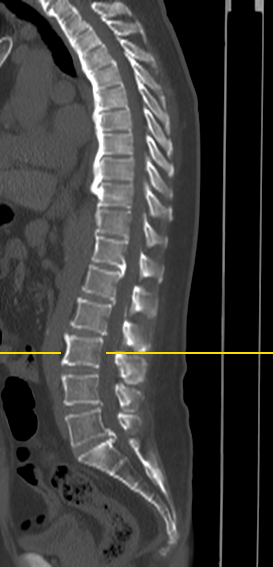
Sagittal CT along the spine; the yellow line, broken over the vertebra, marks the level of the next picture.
The line crosses the L3 vertebral body.
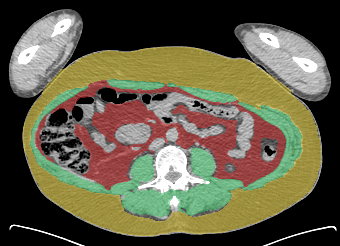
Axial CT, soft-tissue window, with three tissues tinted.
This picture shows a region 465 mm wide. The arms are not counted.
Body composition at L3:
Yellow: subcutaneous fat, 330 cm²
Red: visceral fat, 162 cm²
Green: skeletal muscle, 148 cm²